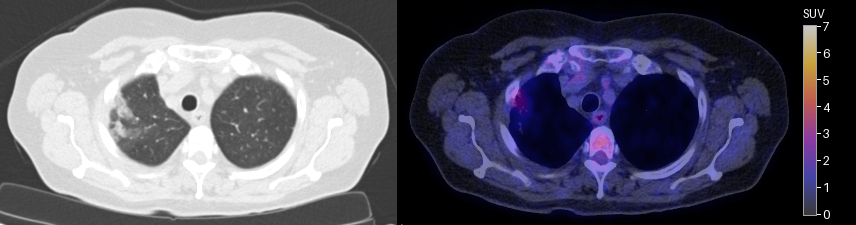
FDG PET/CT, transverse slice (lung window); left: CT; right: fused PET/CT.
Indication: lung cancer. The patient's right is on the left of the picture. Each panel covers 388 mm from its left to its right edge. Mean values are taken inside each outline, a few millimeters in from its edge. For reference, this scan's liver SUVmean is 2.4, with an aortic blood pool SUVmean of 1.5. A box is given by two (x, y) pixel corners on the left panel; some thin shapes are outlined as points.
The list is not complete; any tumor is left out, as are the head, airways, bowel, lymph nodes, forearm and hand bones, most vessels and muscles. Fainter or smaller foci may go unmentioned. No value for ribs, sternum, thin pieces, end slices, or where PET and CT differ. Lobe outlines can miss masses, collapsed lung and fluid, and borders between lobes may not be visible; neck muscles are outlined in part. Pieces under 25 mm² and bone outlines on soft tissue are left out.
The slice passes through the chest.
The left upper lobe is at (211, 75)-(296, 167), SUVmean 0.4, well below the liver. The right upper lobe is at (114, 75)-(190, 166), SUVmean 0.5, well below the liver. Left deep back muscles (204, 170)-(231, 194): SUVmean 0.6. Right deep back muscles, (164, 168)-(194, 192), SUVmean 0.7. Right clavicle: (169, 61)-(178, 68). Left scapula at outline (333, 118) (339, 118) (341, 124) (331, 129) (326, 145) (313, 161) (312, 167) (319, 173) (318, 177) (311, 179) (303, 174) (289, 181) (282, 180) (272, 187) (278, 179) (288, 174) (294, 175) (309, 164) (325, 143) (328, 122). Right scapula: outline (60, 115) (72, 119) (73, 140) (85, 157) (92, 164) (108, 164) (112, 171) (118, 171) (124, 177) (123, 181) (94, 168) (88, 168) (81, 177) (74, 174) (74, 170) (82, 164) (82, 158) (71, 141) (69, 126) (58, 120). Sternum at (169, 45)-(230, 61). The vertebrae (parts of two levels) are at (191, 127)-(211, 134) and (189, 135)-(213, 158) and outline (184, 161) (193, 161) (198, 165) (206, 162) (214, 164) (203, 175) (200, 182) (200, 197) (197, 197) (197, 179) (183, 163), SUVmean 2.4. The right ribs are at (137, 49)-(171, 74) and (104, 82)-(117, 101) and (100, 125)-(117, 155). Left ribs at (231, 55)-(260, 74) and (277, 71)-(291, 87) and (297, 93)-(304, 121) and outline (289, 150) (291, 152) (287, 160) (270, 174) (253, 178) (230, 177) (233, 172) (259, 172) (284, 156).